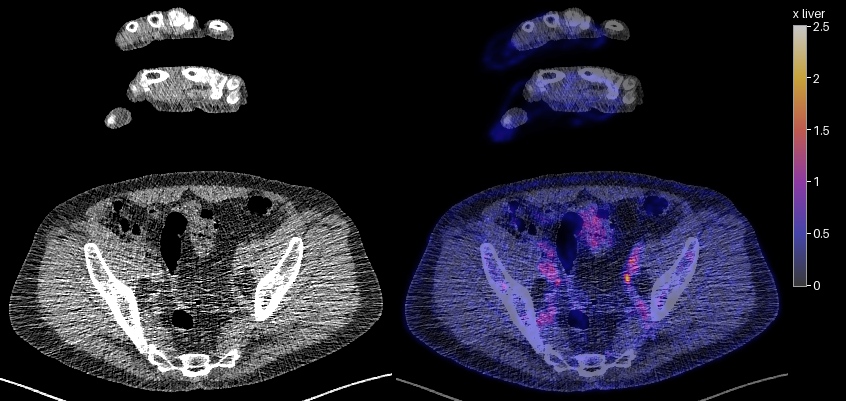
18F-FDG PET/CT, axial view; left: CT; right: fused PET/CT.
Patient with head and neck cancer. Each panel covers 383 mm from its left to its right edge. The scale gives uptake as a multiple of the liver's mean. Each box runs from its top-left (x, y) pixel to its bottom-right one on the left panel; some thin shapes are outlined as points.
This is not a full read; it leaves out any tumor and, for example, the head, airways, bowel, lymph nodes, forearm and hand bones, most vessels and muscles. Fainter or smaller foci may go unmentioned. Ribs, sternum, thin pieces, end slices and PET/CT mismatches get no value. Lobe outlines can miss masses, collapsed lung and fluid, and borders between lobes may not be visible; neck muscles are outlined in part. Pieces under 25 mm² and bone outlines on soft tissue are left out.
The slice passes through the pelvis.
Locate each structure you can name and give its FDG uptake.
The left external iliac artery is at (236, 242) to (244, 252). Right iliac artery at (145, 258) to (154, 270). Left external iliac vein at (231, 253) to (246, 275). The right iliac vein is at (150, 267) to (161, 281). Left gluteus maximus outline (341, 305) (347, 305) (349, 316) (326, 337) (282, 353) (249, 372) (240, 372) (240, 362) (256, 351): about 0.3 x liver. The right gluteus maximus is at outline (48, 316) (81, 325) (106, 342) (138, 356) (152, 368) (152, 375) (139, 377) (74, 346) (60, 337) (49, 324), about 0.2 x liver. Left gluteus medius, (274, 228) to (352, 327), about 0.3 x liver. The right gluteus medius is at (39, 244) to (115, 332), about 0.3 x liver. The left gluteus minimus is at outline (314, 233) (321, 234) (315, 267) (304, 286) (295, 295) (285, 298) (301, 272) (308, 237), about 0.3 x liver. The right gluteus minimus is at outline (68, 240) (78, 242) (85, 272) (105, 302) (105, 309) (89, 298) (74, 276) (66, 249), about 0.3 x liver. The left iliopsoas muscle is at (244, 214) to (304, 275), about 0.3 x liver. Right iliopsoas muscle (86, 223) to (142, 283): about 0.3 x liver. Left iliac bone, (254, 237) to (303, 323), about 0.5 x liver. Right iliac bone, outline (88, 242) (96, 245) (109, 269) (133, 293) (146, 341) (141, 352) (121, 328) (89, 275) (83, 249), about 0.5 x liver. The sacrum is at (148, 344) to (239, 377), about 0.3 x liver.